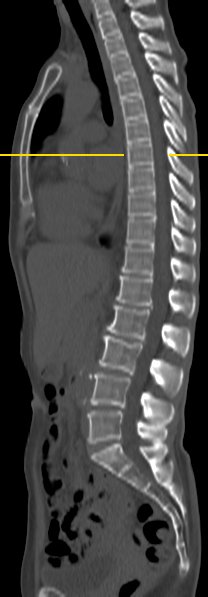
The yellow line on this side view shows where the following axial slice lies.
The line runs through the body of T8.
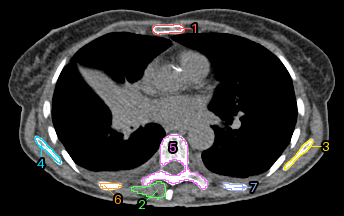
CT, axial slice, soft-tissue window.
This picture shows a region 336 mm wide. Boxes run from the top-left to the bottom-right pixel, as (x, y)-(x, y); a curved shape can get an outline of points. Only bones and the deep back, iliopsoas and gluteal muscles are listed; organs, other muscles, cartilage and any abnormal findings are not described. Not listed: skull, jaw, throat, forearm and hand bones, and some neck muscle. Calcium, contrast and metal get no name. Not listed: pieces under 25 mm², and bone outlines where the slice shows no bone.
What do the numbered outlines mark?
1: sternum
2: right deep back muscles
3: left scapula
4: right scapula
5: T8 vertebra
6: right 8th rib
7: left 8th rib
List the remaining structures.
Part of T7: (166, 189)-(172, 197)
Left 4th rib: (280, 57)-(295, 79)
Left 5th rib: (297, 100)-(302, 114)
Left 6th rib: (291, 129)-(298, 148)
Left 7th rib: (267, 157)-(284, 176)
Right 4th rib: (53, 61)-(64, 83)
Right 5th rib: (43, 103)-(48, 117)
Right 6th rib: (49, 127)-(56, 142)
Right 7th rib: (63, 150)-(79, 173)
Left deep back muscles: (176, 184)-(218, 200)